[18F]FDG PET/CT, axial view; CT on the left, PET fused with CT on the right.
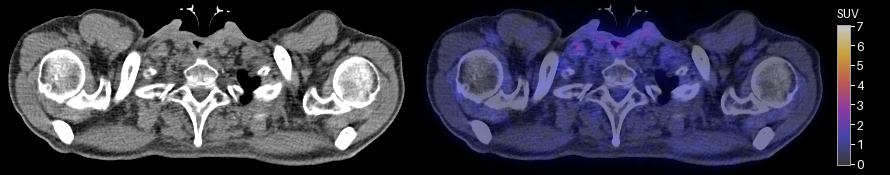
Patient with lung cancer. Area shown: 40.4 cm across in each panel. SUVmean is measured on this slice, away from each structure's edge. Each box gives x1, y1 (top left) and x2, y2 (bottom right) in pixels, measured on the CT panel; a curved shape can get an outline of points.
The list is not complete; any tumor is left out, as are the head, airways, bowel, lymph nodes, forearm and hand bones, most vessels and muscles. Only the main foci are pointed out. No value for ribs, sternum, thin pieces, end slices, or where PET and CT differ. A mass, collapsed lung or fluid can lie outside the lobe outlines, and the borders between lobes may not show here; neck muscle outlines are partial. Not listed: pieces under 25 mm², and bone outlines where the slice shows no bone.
Level of the thoracic inlet.
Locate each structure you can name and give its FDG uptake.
The left thyroid lobe is at x1=208 y1=42 x2=219 y2=48. The left deep back muscles are at x1=205 y1=109 x2=235 y2=137, SUVmean about 0.7. Right deep back muscles, x1=162 y1=104 x2=190 y2=136, SUVmean about 0.8. The left clavicle is at x1=275 y1=47 x2=291 y2=85, SUVmean about 0.5. Right clavicle x1=113 y1=53 x2=138 y2=101: SUVmean about 0.8. Left humerus x1=333 y1=57 x2=379 y2=109: SUVmean about 0.3. Right humerus x1=37 y1=49 x2=85 y2=104: SUVmean about 0.4. Left scapula x1=303 y1=88 x2=351 y2=113 and x1=336 y1=127 x2=357 y2=148: SUVmean about 0.6. The right scapula is at x1=66 y1=78 x2=110 y2=109 and x1=51 y1=120 x2=72 y2=142, SUVmean about 0.5. The vertebrae (parts of two levels) are at x1=184 y1=60 x2=218 y2=83 and outline 211,84 224,92 230,102 216,105 207,112 201,126 201,144 196,145 195,124 187,108 177,100 162,98 187,86 192,97 201,103 210,94 208,86, SUVmean about 0.6. Right rib at x1=145 y1=69 x2=155 y2=76 and x1=139 y1=84 x2=171 y2=98. The left rib is at x1=258 y1=68 x2=268 y2=74 and x1=255 y1=84 x2=280 y2=99 and x1=229 y1=87 x2=242 y2=96.